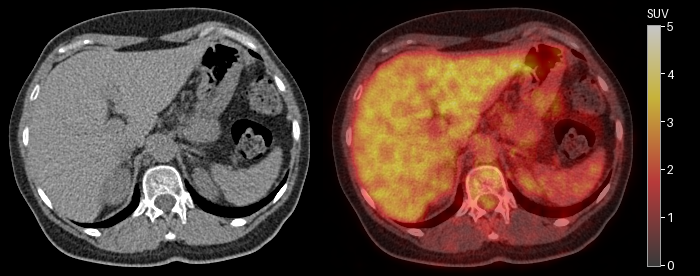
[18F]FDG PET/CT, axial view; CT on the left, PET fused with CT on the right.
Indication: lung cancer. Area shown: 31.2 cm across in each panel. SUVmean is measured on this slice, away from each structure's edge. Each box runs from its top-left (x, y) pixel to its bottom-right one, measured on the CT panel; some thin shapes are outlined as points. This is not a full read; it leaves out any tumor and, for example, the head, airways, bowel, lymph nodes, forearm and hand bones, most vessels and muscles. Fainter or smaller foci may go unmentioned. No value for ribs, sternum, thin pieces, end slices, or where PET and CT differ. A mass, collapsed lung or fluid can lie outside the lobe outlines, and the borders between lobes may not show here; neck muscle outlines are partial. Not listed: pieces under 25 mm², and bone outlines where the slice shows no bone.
Level of the lung bases and upper abdomen.
Structures:
- Left adrenal gland: (188, 153) to (197, 161)
- Right adrenal gland: (123, 152) to (130, 171)
- Left kidney: (194, 169) to (214, 195)
- Right kidney: (106, 170) to (128, 203)
- Liver: (29, 42) to (211, 221); SUVmean 2.9
- Left lower lobe: outline (285, 178) (281, 188) (265, 205) (241, 217) (205, 211) (186, 186) (187, 182) (197, 195) (212, 204) (239, 209) (267, 198)
- Right lower lobe: outline (135, 187) (139, 192) (139, 198) (136, 208) (130, 214) (113, 225) (83, 225) (105, 221) (125, 209) (131, 203)
- Spleen: (211, 149) to (281, 205); SUVmean 1.9, below the liver
- Stomach: (183, 42) to (242, 146); SUVmean 1.9, below the liver
- Aorta: (151, 138) to (176, 161); SUVmean 2.2, below the liver
- Inferior vena cava: (120, 135) to (139, 151)
- Portal and splenic vein: (106, 118) to (120, 125) and (111, 93) to (119, 103)
- Left deep back muscles: (177, 215) to (233, 243); SUVmean 0.9
- Right deep back muscles: (105, 219) to (165, 249); SUVmean 0.9
- Vertebrae (parts of two levels): (143, 166) to (185, 223) and (166, 232) to (174, 238); SUVmean 2.4
- Right ribs: (31, 86) to (37, 100) and (23, 129) to (27, 145) and (38, 190) to (51, 208) and (135, 201) to (145, 214) and (86, 229) to (100, 235)
- Left ribs: (275, 78) to (284, 89) and (294, 122) to (299, 140) and (274, 184) to (285, 201) and (186, 194) to (191, 205) and (231, 219) to (244, 225)